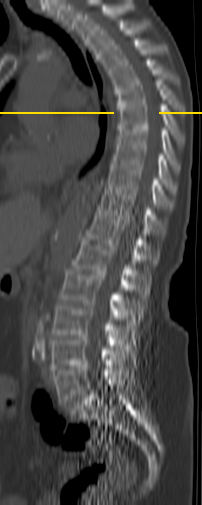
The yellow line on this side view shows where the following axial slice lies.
The slice is at T7.
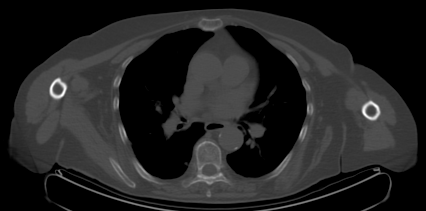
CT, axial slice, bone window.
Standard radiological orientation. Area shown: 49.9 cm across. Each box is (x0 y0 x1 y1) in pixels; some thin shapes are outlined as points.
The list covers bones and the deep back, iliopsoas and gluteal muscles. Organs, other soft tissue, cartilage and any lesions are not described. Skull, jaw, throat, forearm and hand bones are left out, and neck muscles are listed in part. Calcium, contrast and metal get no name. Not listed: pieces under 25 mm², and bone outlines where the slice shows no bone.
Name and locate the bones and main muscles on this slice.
The part of T6 is at (206 191 210 196). T7 vertebra at (182 141 231 187). The left 3rd rib is at (287 54 297 65). Left 4th rib: (303 80 309 91). Left 5th rib at (307 103 312 115). The left 6th rib is at (299 126 307 141). Left 7th rib: (268 153 291 178). The right 3rd rib is at (122 54 133 68). Right 4th rib at (113 72 121 87). Right 5th rib at (113 93 117 110). Right 6th rib at (118 123 126 143). Right 7th rib at (133 160 158 183). The sternum is at (199 18 222 30). The left humerus is at (362 100 380 120). Right humerus at (49 77 66 99). Right scapula at (110 158 134 186). Left deep back muscles: (213 183 236 193). Right deep back muscles at (180 182 205 194).